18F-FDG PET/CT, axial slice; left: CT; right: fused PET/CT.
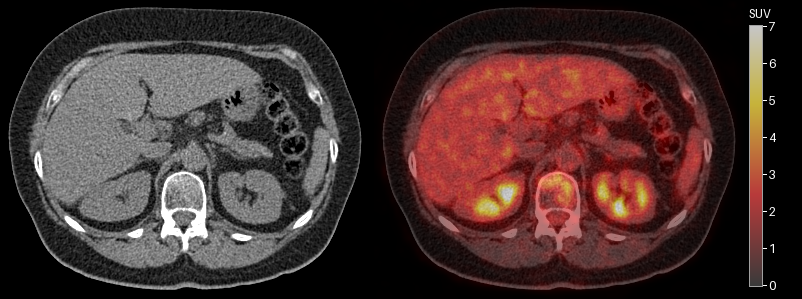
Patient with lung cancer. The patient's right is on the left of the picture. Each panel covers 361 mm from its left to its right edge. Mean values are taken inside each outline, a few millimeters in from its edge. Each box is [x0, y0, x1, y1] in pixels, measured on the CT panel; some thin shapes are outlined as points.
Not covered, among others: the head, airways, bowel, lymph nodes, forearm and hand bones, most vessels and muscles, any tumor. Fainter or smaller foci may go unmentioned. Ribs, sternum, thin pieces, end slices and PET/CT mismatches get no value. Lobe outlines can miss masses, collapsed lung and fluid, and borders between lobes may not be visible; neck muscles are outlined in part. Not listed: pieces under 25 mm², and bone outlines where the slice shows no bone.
Abdomen.
The right adrenal gland is at [137, 159, 145, 162]. The left kidney is at [218, 169, 282, 222], SUVmean 3.4, above the liver. The right kidney is at [80, 171, 149, 221], SUVmean 3.7, above the liver. Liver [43, 54, 260, 204]: SUVmean 2.4. Pancreas [221, 123, 271, 156] and [190, 111, 206, 122]: SUVmean 1.7, below the liver. The spleen is at [303, 129, 326, 193], SUVmean 2.1, similar to the liver. Stomach [221, 85, 260, 121]: SUVmean 2.3, similar to the liver. Aorta, [181, 145, 206, 170], SUVmean 1.6, below the liver. Inferior vena cava [141, 142, 169, 158]: SUVmean 1.4, below the liver. Portal and splenic vein: [133, 120, 156, 136] and [224, 143, 242, 153]. Left deep back muscles [192, 231, 269, 265]: SUVmean 0.8. The right deep back muscles are at [101, 234, 177, 264], SUVmean 0.8. The vertebrae (parts of two levels) are at [161, 171, 206, 238] and [169, 228, 199, 248], SUVmean 2.7. The right ribs are at [47, 94, 57, 105] and [35, 151, 42, 176] and [64, 216, 83, 230] and [127, 229, 142, 236]. Left ribs: [309, 91, 322, 102] and [330, 139, 337, 161] and [294, 209, 311, 227] and [233, 234, 251, 239].
Increased uptake in or close to the left kidney lies at [224, 182, 234, 200], [238, 198, 253, 216] and [263, 184, 272, 206]; brightest of these: peak above SUV 7, the top of the scale. Increased uptake in or close to the right kidney lies at [101, 198, 126, 215] and [123, 184, 143, 205]; highest among them: peak above SUV 7, the top of the scale.